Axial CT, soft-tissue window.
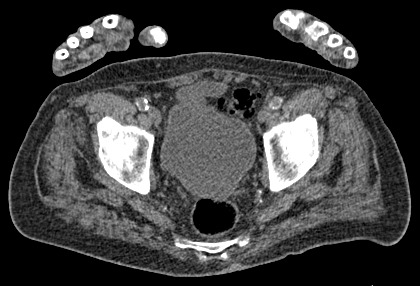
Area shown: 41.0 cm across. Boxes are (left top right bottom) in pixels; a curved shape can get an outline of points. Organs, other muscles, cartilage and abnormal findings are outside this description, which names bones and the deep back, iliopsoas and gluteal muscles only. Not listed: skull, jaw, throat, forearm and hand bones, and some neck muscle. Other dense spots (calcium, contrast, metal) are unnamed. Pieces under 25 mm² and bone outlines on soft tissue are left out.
Pelvic level.
| Structure | Location |
|---|---|
| left ilium and acetabulum | (263 115 318 191) |
| right ilium and acetabulum | (97 117 153 194) |
| sacrum | (176 237 249 253) |
| left gluteus maximus | outline 356,195 376,197 378,210 375,216 330,220 267,248 253,245 254,238 268,227 314,207 |
| right gluteus maximus | outline 57,197 93,204 149,227 172,241 178,250 162,251 152,246 123,242 63,219 57,210 |
| left gluteus medius | (307 118 367 200) |
| right gluteus medius | (43 129 90 199) |
| left gluteus minimus | outline 333,114 341,118 341,140 335,160 327,173 304,185 322,156 |
| right gluteus minimus | outline 74,123 81,124 85,145 118,185 105,185 85,168 71,139 |
| left iliopsoas | (276 89 324 119) |
| right iliopsoas | (88 94 142 125) |